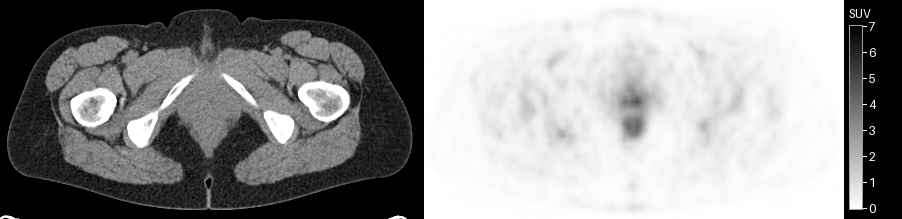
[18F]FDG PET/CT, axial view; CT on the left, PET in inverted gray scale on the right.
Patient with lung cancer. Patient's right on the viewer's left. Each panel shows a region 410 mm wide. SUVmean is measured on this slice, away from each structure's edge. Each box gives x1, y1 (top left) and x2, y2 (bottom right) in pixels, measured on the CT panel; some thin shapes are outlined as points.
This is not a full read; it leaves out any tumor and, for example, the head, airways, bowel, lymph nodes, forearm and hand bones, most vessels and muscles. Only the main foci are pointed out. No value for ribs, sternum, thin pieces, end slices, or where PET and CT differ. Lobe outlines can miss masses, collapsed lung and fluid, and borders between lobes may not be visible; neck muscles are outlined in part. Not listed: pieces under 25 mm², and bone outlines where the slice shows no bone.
Pelvic level.
[{"structure": "left gluteus maximus", "location": "x1=238 y1=117 x2=357 y2=184", "uptake": "mean SUV 0.4"}, {"structure": "right gluteus maximus", "location": "x1=61 y1=130 x2=180 y2=181", "uptake": "mean SUV 0.4"}, {"structure": "left iliopsoas muscle", "location": "x1=290 y1=59 x2=314 y2=79", "uptake": "mean SUV 0.6"}, {"structure": "right iliopsoas muscle", "location": "x1=100 y1=68 x2=119 y2=87", "uptake": "mean SUV 0.6"}, {"structure": "left ischium", "location": "x1=263 y1=111 x2=293 y2=142", "uptake": "mean SUV 1.3"}, {"structure": "left ischiopubic ramus and ischium", "location": "outline 223,74 237,80 245,88 246,92 256,102 257,109 249,106 241,98 240,94 224,79"}, {"structure": "right ischiopubic ramus and ischium", "location": "outline 189,76 191,78 180,92 157,114 145,146 137,146 127,132 129,122 159,110 170,90", "uptake": "mean SUV 1.3"}, {"structure": "left femur", "location": "x1=298 y1=81 x2=348 y2=121", "uptake": "mean SUV 0.6"}, {"structure": "right femur", "location": "x1=70 y1=88 x2=116 y2=126", "uptake": "mean SUV 0.8"}]